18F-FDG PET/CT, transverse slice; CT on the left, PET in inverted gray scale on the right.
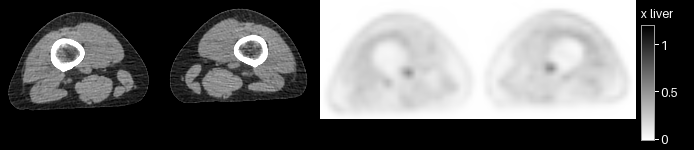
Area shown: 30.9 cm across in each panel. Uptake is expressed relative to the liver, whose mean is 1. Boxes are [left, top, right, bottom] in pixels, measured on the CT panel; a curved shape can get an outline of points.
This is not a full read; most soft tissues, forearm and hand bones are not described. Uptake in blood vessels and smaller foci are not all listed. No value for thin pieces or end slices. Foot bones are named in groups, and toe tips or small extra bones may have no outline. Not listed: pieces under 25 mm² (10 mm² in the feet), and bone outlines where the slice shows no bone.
The slice passes through the thighs.
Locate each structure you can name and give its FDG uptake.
[{"structure": "left femur", "location": "[234, 35, 267, 67]", "uptake": "about 0.1 x liver"}, {"structure": "right femur", "location": "[50, 38, 84, 71]", "uptake": "about 0.1 x liver"}]